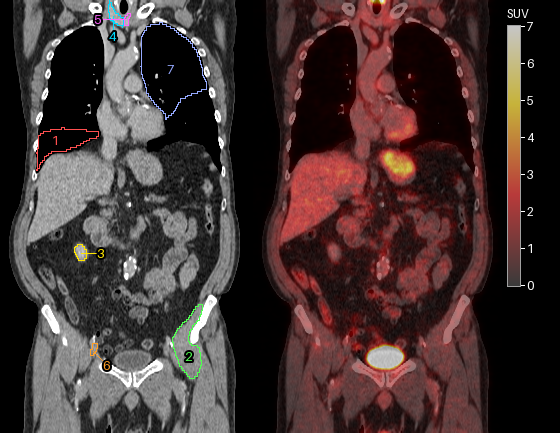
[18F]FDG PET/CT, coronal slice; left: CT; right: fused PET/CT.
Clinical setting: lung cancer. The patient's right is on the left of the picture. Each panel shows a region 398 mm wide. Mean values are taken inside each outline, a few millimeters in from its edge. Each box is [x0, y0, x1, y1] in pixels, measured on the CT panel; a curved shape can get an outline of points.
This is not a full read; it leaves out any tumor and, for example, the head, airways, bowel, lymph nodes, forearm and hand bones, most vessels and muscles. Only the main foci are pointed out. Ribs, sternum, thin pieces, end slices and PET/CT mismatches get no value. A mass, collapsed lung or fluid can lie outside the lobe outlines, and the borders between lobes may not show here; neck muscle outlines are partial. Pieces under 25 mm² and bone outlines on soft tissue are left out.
The plane lies in the middle of the trunk.
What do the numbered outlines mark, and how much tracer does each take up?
1: right lower lobe, SUVmean 0.2
2: left iliopsoas, SUVmean 0.9
3: right kidney
4: right thyroid lobe, SUVmean 1.6
5: left thyroid lobe
6: right external iliac or femoral vein
7: left upper lobe, SUVmean 0.3
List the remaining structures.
Urinary bladder: [114, 349, 150, 370]; peak above SUV 7, the top of the scale
Liver: [27, 152, 100, 241] and [110, 167, 113, 179]; SUVmean 2.2
Left lower lobe: [148, 90, 220, 170]; SUVmean 0.3
Right middle lobe: [38, 94, 101, 134]; SUVmean 0.3
Right upper lobe: [46, 26, 103, 100]; SUVmean 0.3
Pancreas: [150, 193, 166, 201] and [101, 208, 113, 218]
Stomach: [129, 152, 162, 185]; SUVmean 3.5; in or next to it: peak SUV 5.7 in this picture
Myocardium: outline 148,107 155,107 162,112 164,130 158,138 136,140 132,138 132,129 139,135 147,135 156,128 156,118 153,112 148,110; SUVmean 2.2
Left atrium: [128, 103, 145, 126]; SUVmean 1.4
Right atrium: [95, 101, 125, 138]; SUVmean 1.3
Left ventricle: [132, 109, 156, 134]; SUVmean 1.8
Aorta: [106, 49, 138, 113] and [123, 257, 135, 275]; SUVmean 1.4
Left external iliac or femoral artery: [165, 336, 171, 346]
Right external iliac artery: [90, 336, 94, 344]
Left external iliac or femoral vein: [163, 343, 169, 355]
Inferior vena cava: [98, 137, 116, 194]; SUVmean 1.5
Portal and splenic vein: [85, 195, 94, 198] and [144, 197, 150, 200]
Pulmonary artery: [123, 75, 141, 91]; SUVmean 1.5
Left gluteus minimus: [206, 313, 213, 323]
Right iliopsoas: [57, 317, 86, 381]; SUVmean 0.9
Left ilium: outline 209,294 215,298 215,303 197,332 197,340 192,344 190,336 193,326 200,320; SUVmean 1.2
Left pubic bone: outline 154,360 162,364 161,368 148,374 138,384 138,387 134,387 134,375 132,373 149,366; SUVmean 1.8
Right pubic bone: outline 104,358 120,371 130,373 131,381 128,387 117,376 104,372 99,368 99,364 104,361; SUVmean 1.7
Right ilium: [41, 304, 58, 333] and [62, 337, 65, 344]; SUVmean 1.3
Left clavicle: [137, 2, 153, 18]; SUVmean 0.9
Right clavicle: [88, 2, 100, 14]; SUVmean 0.8
Right ribs: [82, 21, 94, 25] and [64, 30, 72, 35] and [52, 39, 59, 46] and [46, 51, 51, 59] and [45, 69, 50, 78] and [41, 88, 47, 100] and [36, 112, 42, 125] and [33, 139, 37, 149] and [32, 171, 36, 179]
Left ribs: [153, 19, 166, 21] and [177, 28, 185, 33] and [191, 37, 199, 44] and [198, 49, 204, 55] and [203, 67, 209, 76] and [209, 88, 213, 96] and [214, 111, 219, 123] and [218, 137, 222, 147] and [221, 167, 224, 175] and [221, 199, 225, 209]
Focal uptake in the lower neck, near the midline, at [117, 0, 132, 5]: peak above SUV 7, the top of the scale.